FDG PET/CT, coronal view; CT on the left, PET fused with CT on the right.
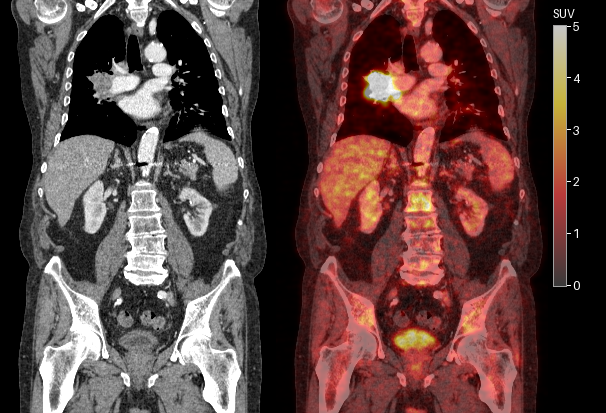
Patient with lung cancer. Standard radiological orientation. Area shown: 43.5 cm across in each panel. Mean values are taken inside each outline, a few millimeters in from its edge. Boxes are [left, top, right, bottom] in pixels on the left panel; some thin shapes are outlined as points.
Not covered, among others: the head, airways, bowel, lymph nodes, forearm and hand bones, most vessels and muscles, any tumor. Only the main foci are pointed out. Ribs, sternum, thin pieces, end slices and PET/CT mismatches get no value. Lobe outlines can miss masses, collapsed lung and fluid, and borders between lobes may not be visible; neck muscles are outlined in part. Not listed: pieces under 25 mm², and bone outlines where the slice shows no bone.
The plane lies in the middle of the trunk.
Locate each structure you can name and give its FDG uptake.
The left adrenal is at [163, 164, 178, 177]. Right adrenal at [110, 150, 122, 170]. The bladder is at [119, 329, 156, 348], SUV up to 4.7 here. Left kidney, [179, 187, 211, 236], mean SUV 2.1. Right kidney [84, 181, 105, 233]: mean SUV 2.5. Liver, [44, 135, 114, 225], mean SUV 2.2. Lower lobe of the left lung [164, 96, 230, 140]: mean SUV 0.9. The lower lobe of the right lung is at [60, 102, 136, 144], mean SUV 0.6. The middle lobe of the right lung is at [70, 90, 93, 106]. The upper lobe of the left lung is at [157, 10, 220, 98], mean SUV 0.6. The upper lobe of the right lung is at [72, 15, 124, 91], mean SUV 0.6. Pancreas [182, 163, 197, 180]: mean SUV 1.6. The spleen is at outline 196,129 203,131 213,139 222,141 232,152 236,160 237,171 236,179 228,185 220,188 216,185 212,173 213,167 204,153 203,144 194,140 180,140 181,137, mean SUV 1.8. The stomach with its contents is at [166, 145, 176, 148]. Left atrium [121, 89, 158, 117]: mean SUV 2.1. The aorta is at [138, 127, 158, 175] and [145, 44, 165, 60], mean SUV 1.9. The left iliac vein is at [167, 291, 173, 305]. Right iliac vein at [115, 287, 119, 292]. Portal or splenic vein at [193, 156, 198, 160]. The pulmonary artery is at [112, 75, 138, 91] and [153, 62, 172, 76], mean SUV 1.8. The left gluteus medius is at [223, 278, 244, 343], mean SUV 0.8. Right gluteus medius [35, 276, 54, 350]: mean SUV 1.1. The left gluteus minimus is at [210, 298, 226, 346], mean SUV 1.0. Right gluteus minimus [49, 289, 70, 343]: mean SUV 1.2. Left iliopsoas muscle outline 160,197 163,197 166,202 173,221 189,246 189,282 205,281 215,274 219,276 219,281 211,290 189,301 185,299 169,261 168,229 163,221 163,209 159,204: mean SUV 0.8. Right iliopsoas muscle outline 121,206 125,216 122,258 109,278 100,298 95,300 71,288 66,281 65,274 76,282 92,282 95,280 96,255 109,234 115,220 115,214: mean SUV 0.8. Left iliac bone and acetabulum, outline 227,259 232,259 239,275 233,277 220,291 210,308 208,317 210,335 208,338 195,337 188,341 181,349 185,361 182,363 178,360 171,360 171,353 176,345 188,302 205,295 218,285 223,276 223,268, mean SUV 1.8. The left ischiopubic ramus is at [147, 374, 156, 387]. Right iliac bone and acetabulum outline 54,256 59,261 62,279 65,283 74,291 95,302 107,357 102,356 96,341 91,335 88,333 73,333 70,329 72,324 70,302 54,279 44,271 49,259: mean SUV 1.7. Right ischiopubic ramus: [121, 372, 128, 385]. Sacrum, [125, 272, 164, 284], mean SUV 1.7. Left clavicle: [180, 0, 187, 2]. The right clavicle is at [85, 0, 96, 9], mean SUV 1.0. The left femur is at [181, 334, 239, 412], mean SUV 1.1. Right femur [39, 329, 100, 412]: mean SUV 1.1. The left humerus is at [207, 0, 234, 10], mean SUV 0.5. Right humerus [35, 0, 66, 23]: mean SUV 0.9. The left scapula is at [210, 7, 224, 16] and [189, 0, 196, 3]. Right scapula: [76, 2, 84, 10]. Vertebrae (parts of 7 levels), [126, 0, 150, 9] and [131, 9, 146, 24] and [136, 182, 147, 185] and [129, 190, 158, 211] and [126, 214, 163, 235] and [127, 234, 166, 254] and [125, 255, 165, 273], mean SUV 2.1. The right ribs are at outline 106,0 114,1 94,18 96,11 101,7 and [77, 31, 85, 40] and [68, 51, 73, 61] and [66, 67, 71, 76] and [65, 82, 70, 90] and [63, 96, 69, 105] and [61, 113, 67, 123] and [54, 133, 59, 145] and [41, 162, 45, 171] and [37, 188, 41, 196]. The left ribs are at [165, 0, 175, 6] and [191, 22, 201, 33] and [204, 39, 209, 46] and [210, 53, 216, 61] and [215, 69, 220, 78] and [218, 87, 223, 93] and [221, 105, 227, 115] and [227, 126, 233, 138] and [238, 157, 242, 168] and [244, 189, 248, 198] and [238, 220, 241, 224].
On PET there is increased uptake at [123, 338, 128, 344], [131, 331, 139, 343] and [146, 334, 150, 341], in or next to the bladder (brightest of these: SUV up to 4.7 here).
Increased uptake in the chest, right of the midline, next to the pulmonary artery and the upper lobe of the right lung covers [87, 70, 126, 103] (peak above the display maximum of SUV 5).